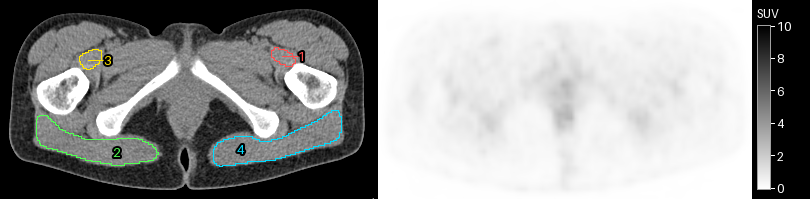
FDG PET/CT, axial slice; CT on the left, PET in inverted gray scale on the right.
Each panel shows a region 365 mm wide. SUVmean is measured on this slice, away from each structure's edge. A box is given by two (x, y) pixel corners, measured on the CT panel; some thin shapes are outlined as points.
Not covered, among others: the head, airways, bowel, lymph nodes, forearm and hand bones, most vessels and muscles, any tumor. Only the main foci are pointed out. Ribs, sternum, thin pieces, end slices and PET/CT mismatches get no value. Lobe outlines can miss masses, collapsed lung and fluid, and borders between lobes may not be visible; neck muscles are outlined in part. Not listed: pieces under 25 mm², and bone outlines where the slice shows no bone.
Pelvic level.
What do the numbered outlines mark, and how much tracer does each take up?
1: left iliopsoas, SUVmean 0.7
2: right gluteus maximus, SUVmean 0.4
3: right iliopsoas, SUVmean 0.7
4: left gluteus maximus, SUVmean 0.4
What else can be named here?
Left ischium and pubic bone: outline (194, 58) (243, 101) (257, 109) (275, 113) (278, 118) (275, 131) (267, 137) (256, 134) (253, 122) (244, 111) (191, 71); SUVmean 1.4
Right ischium and pubic bone: outline (174, 59) (179, 65) (178, 72) (143, 95) (122, 118) (116, 134) (100, 132) (97, 126) (99, 113) (127, 102); SUVmean 1.4
Left femur: (285, 63)-(337, 108); SUVmean 0.7
Right femur: (36, 68)-(88, 114); SUVmean 0.6